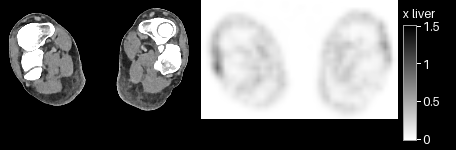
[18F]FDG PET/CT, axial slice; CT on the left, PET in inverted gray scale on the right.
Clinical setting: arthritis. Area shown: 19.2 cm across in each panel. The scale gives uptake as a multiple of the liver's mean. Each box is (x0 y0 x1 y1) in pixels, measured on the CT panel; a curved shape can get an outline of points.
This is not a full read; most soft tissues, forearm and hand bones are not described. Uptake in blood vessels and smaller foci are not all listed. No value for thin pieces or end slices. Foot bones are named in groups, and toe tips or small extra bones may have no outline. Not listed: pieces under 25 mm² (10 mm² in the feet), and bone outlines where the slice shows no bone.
Ankle or foot level.
Left tarsal bones, (139 18 181 74), mean uptake 0.1 times the liver's. Right tarsal bones (18 23 54 79): mean uptake 0.1 times the liver's.